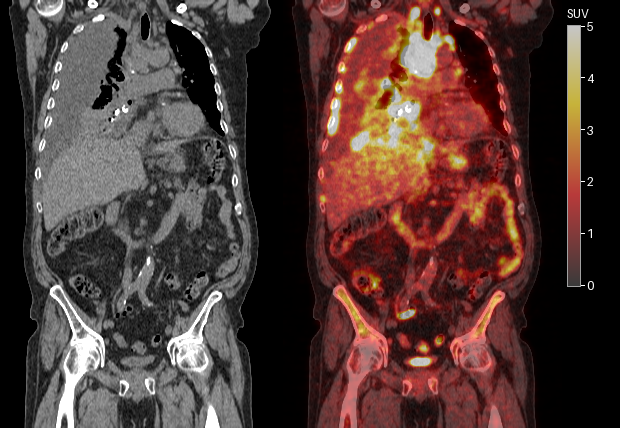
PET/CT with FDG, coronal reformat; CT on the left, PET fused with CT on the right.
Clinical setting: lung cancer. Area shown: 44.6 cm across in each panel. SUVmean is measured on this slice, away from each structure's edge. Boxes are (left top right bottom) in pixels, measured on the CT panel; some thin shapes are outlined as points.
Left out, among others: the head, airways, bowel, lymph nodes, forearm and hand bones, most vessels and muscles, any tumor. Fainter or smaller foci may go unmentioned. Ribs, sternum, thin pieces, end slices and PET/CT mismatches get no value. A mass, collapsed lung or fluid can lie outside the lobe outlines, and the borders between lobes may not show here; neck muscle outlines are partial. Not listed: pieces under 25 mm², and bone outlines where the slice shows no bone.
The plane lies in the middle of the trunk.
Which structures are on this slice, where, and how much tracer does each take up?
| Structure | Location | Uptake |
|---|---|---|
| urinary bladder | (120 355 153 367) | peak above SUV 5, the top of the scale |
| liver | (42 139 145 230) and (153 141 180 151) | SUVmean 2.2 away from the foci |
| left upper lobe | outline 167,23 184,28 203,47 208,62 208,70 213,77 215,108 219,113 218,121 222,134 209,125 202,109 189,98 187,88 183,85 183,68 176,59 172,38 165,31 | SUVmean 0.6, well below the liver |
| pancreas | (173 176 184 190) | SUVmean 1.8, below the liver |
| stomach | (157 146 184 172) | SUVmean 2.9; within 1 cm of its outline or inside it: peak SUV 5.0 in this picture |
| myocardium | outline 176,99 189,99 196,103 202,111 205,120 204,125 193,136 171,136 164,130 164,124 169,130 173,131 190,131 197,127 198,116 194,109 190,106 174,104 | SUVmean 1.7, below the liver |
| left atrium | (148 99 170 121) | - |
| right atrium | (137 115 156 130) | SUVmean 1.7, below the liver |
| left ventricle | (164 105 197 130) | SUVmean 1.5, below the liver |
| aorta | (136 244 153 284) and (150 49 168 67) | SUVmean 1.4, below the liver |
| left common iliac artery | (137 283 153 305) | - |
| left iliac artery | (176 300 182 307) | - |
| right iliac artery | outline 131,283 137,283 138,286 136,290 127,295 122,309 118,309 118,298 and (109 321 113 326) | - |
| left iliac vein | (164 325 171 333) | - |
| right iliac vein | (103 319 108 328) | - |
| right common iliac vein | (123 287 125 290) | - |
| inferior vena cava | (118 216 131 284) and (123 122 149 145) and (120 178 131 198) | SUVmean 2.5, similar to the liver |
| portal and splenic vein | (164 182 171 187) | - |
| pulmonary artery | (124 68 173 98) | SUVmean 2.0, similar to the liver |
| left gluteus medius | (217 306 229 341) | SUVmean 0.8 |
| right gluteus medius | (40 306 58 358) | SUVmean 0.8 |
| left gluteus minimus | (205 306 219 350) | SUVmean 0.8 |
| right gluteus minimus | (54 300 69 352) | SUVmean 0.7 |
| left iliopsoas | outline 204,298 206,298 205,303 190,326 182,333 174,335 172,330 176,315 179,317 188,315 and (197 379 204 391) | SUVmean 0.8 |
| right iliopsoas | outline 70,298 81,310 89,315 94,315 99,304 105,302 105,311 102,313 97,331 89,328 74,311 | SUVmean 1.0 |
| left ilium and acetabulum | outline 212,291 219,291 221,297 209,308 207,320 200,332 202,341 200,343 184,344 180,350 174,353 174,363 172,363 167,352 167,345 172,338 184,334 194,324 194,321 203,311 205,302 | SUVmean 2.2 |
| left pubic bone | (145 375 154 393) | SUVmean 1.9 |
| right ilium and acetabulum | outline 53,285 59,285 81,322 102,338 104,355 102,367 96,353 90,348 72,346 70,344 72,330 68,317 61,304 49,294 49,289 | SUVmean 2.2 |
| right inferior pubic (ischiopubic) ramus | (119 379 128 395) | SUVmean 1.4 |
| left clavicle | (177 4 185 12) | - |
| right clavicle | (87 0 97 8) | - |
| left femur | (176 344 207 373) and (205 404 218 427) | SUVmean 1.1 |
| right femur | (56 344 99 427) | SUVmean 1.1 |
| right humerus | (37 0 62 16) | SUVmean 1.0 |
| right ribs | (92 15 102 22) and (73 26 82 33) and (61 43 67 52) and (54 62 60 72) and (53 81 58 89) and (47 98 53 108) and (44 116 51 127) and (40 139 44 149) and (35 167 39 177) and (37 203 41 211) | - |
| left ribs | (171 21 182 25) and (192 32 199 38) and (205 47 210 55) and (209 64 215 74) and (214 83 219 95) and (216 101 221 110) and (220 120 227 132) and (228 145 235 157) and (232 173 236 185) and (235 203 240 213) | - |
Increased uptake in the chest, right of the midline, next to the liver covers (68 8 171 149) (peak above SUV 5, the top of the scale). An area of increased uptake lies in the chest, right of the midline, covering (44 98 57 134); peak above SUV 5, the top of the scale. A focus of increased uptake lies at the edge of a right rib, at (52 83 59 93); peak above SUV 5, the top of the scale. Focal uptake in the chest, right of the midline, next to a right rib, at (63 38 73 52): peak above SUV 5, the top of the scale. A focus of increased uptake lies at the edge of the liver, at (133 139 150 162); peak above SUV 5, the top of the scale. A focus of increased uptake lies in the lower neck, left of the midline, at (151 8 156 14); peak above SUV 5, the top of the scale.
There is also increased uptake at (117 310 130 318), (227 229 231 236) and (193 208 195 211) (highest among them: peak above SUV 5, the top of the scale), outside the named organs. Uptake is also increased at (138 347 142 350) (peak SUV 4.7 in this picture).